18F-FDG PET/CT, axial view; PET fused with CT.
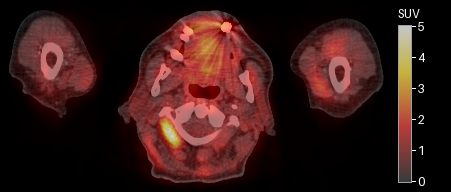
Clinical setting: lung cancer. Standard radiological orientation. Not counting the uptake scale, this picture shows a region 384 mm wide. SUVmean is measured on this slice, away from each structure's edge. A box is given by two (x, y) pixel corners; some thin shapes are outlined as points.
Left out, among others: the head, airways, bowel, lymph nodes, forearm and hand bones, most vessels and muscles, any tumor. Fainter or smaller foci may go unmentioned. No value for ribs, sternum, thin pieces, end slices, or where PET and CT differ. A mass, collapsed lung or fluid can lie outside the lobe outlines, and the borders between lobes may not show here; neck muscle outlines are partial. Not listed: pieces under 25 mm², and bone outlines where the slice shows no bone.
Level of the upper cervical spine.
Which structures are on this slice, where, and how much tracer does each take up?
Left humerus (329, 55)-(349, 91): SUVmean about 0.9. Right humerus (41, 41)-(62, 78): SUVmean about 1.0. Cervical vertebrae (parts of two levels) at outline (186, 104) (193, 104) (193, 109) (180, 127) (195, 139) (216, 133) (211, 140) (200, 144) (189, 143) (175, 127) (177, 116) (174, 110) (170, 111) (171, 118) (160, 115) (164, 107) (174, 110) and (209, 105)-(223, 126) and (195, 105)-(207, 116) and (228, 116)-(239, 126).
Focal uptake at the level of the upper neck, right of the midline, next to the spine, at (161, 119)-(179, 147): peak SUV 4.9 in this picture. Focal uptake at the level of the upper neck, over 4 cm in front of the spine, near the midline, at (199, 39)-(215, 56): peak SUV 2.9 in this picture. There is a focus of increased uptake at the level of the upper neck, over 4 cm in front of the spine, near the midline (peak SUV 2.6 in this picture), at (193, 24)-(204, 29).